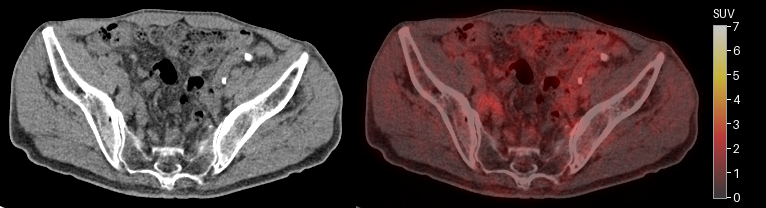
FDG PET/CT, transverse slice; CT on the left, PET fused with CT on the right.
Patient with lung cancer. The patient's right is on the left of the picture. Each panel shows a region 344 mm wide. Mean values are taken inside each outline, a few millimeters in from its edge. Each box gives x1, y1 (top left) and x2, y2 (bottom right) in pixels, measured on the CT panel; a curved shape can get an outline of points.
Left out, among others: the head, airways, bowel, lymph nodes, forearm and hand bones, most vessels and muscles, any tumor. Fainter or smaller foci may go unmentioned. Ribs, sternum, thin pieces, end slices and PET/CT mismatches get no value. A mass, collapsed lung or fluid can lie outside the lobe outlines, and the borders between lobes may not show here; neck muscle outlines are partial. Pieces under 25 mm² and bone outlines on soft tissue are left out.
The slice passes through the pelvis.
Outlined structures:
Left iliac artery: x1=231 y1=68 x2=241 y2=76
Right iliac artery: x1=124 y1=68 x2=134 y2=78
Left iliac vein: x1=223 y1=79 x2=233 y2=96
Right iliac vein: x1=117 y1=68 x2=128 y2=92
Left deep back muscles: x1=182 y1=182 x2=190 y2=187
Right deep back muscles: x1=134 y1=174 x2=156 y2=184
Left gluteus maximus: outline 286,148 301,148 304,153 292,163 243,176 221,186 214,184 222,174 248,157 265,156; SUVmean about 0.6
Right gluteus maximus: outline 36,136 55,137 81,145 105,159 121,178 117,180 81,164 46,155 34,143; SUVmean about 0.6
Left gluteus medius: outline 322,76 332,85 335,99 329,130 324,138 309,146 279,144 249,149 268,131 299,116 309,107; SUVmean about 0.8
Right gluteus medius: x1=17 y1=56 x2=91 y2=141; SUVmean about 0.8
Left gluteus minimus: outline 308,67 315,67 321,78 302,109 275,126 262,127 268,117 290,106; SUVmean about 0.8
Right gluteus minimus: outline 39,42 44,48 51,78 79,108 79,115 56,103 40,83 34,64 34,50; SUVmean about 0.8
Left iliopsoas: x1=233 y1=48 x2=299 y2=99; SUVmean about 0.8
Right iliopsoas: x1=62 y1=37 x2=116 y2=90; SUVmean about 0.7
Left ilium: outline 303,53 307,54 307,59 290,98 278,112 260,123 227,166 216,172 217,137 226,117 243,102 275,84; SUVmean about 0.9
Right ilium: outline 48,27 55,34 68,64 86,82 102,91 116,110 121,139 116,166 103,153 82,108 57,84 42,33; SUVmean about 0.9
Sacrum: outline 119,114 128,132 139,140 139,149 146,157 153,156 153,148 181,148 182,160 190,162 199,155 200,142 212,140 219,127 215,163 201,177 201,183 190,176 179,176 172,187 162,186 153,173 129,172 119,156 122,146; SUVmean about 0.7